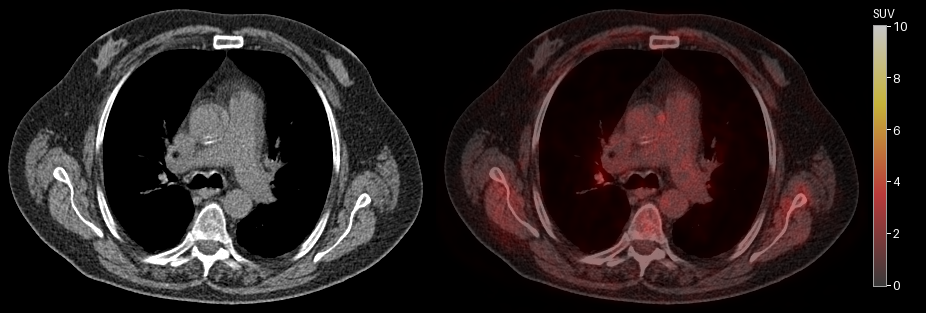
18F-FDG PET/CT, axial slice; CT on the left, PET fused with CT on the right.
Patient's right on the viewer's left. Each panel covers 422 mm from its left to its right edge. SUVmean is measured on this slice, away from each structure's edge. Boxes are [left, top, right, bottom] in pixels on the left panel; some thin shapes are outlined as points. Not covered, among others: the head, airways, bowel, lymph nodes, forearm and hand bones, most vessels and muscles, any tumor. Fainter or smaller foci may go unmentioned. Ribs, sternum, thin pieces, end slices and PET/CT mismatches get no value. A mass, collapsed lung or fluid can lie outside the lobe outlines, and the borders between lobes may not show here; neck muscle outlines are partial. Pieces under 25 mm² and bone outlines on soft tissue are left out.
Chest.
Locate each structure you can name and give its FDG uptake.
The lower lobe of the left lung is at [238, 205, 314, 257], mean SUV 0.5. Lower lobe of the right lung at outline 191,213 183,234 166,246 147,249 131,237 164,232 165,228 167,230. The upper lobe of the left lung is at [228, 50, 332, 223], mean SUV 0.5. Upper lobe of the right lung, [104, 50, 224, 234], mean SUV 0.4. The aorta is at [190, 105, 223, 140] and [222, 188, 252, 218], mean SUV 1.6. Pulmonary artery outline 242,88 249,91 258,104 254,155 269,188 269,195 261,201 251,198 239,183 233,168 227,164 204,164 187,169 175,167 178,159 194,155 224,134 228,105 236,91: mean SUV 1.6. Left paraspinal muscles [211, 264, 252, 284]: mean SUV 0.6. The right paraspinal muscles are at [161, 261, 201, 281], mean SUV 0.7. The left scapula is at outline 362,194 368,195 369,202 355,211 348,232 336,245 315,261 315,256 318,253 331,247 345,232 355,204. Right scapula: outline 58,167 62,168 68,176 73,192 72,200 78,212 85,220 98,228 101,235 84,222 73,208 69,186 54,176 54,170. The sternum is at [213, 35, 242, 48]. Vertebrae (parts of two levels), [193, 204, 227, 241] and [191, 247, 227, 258] and [201, 258, 212, 275] and [171, 258, 187, 264] and [227, 261, 238, 266], mean SUV 2.0. Right ribs at outline 125,76 110,105 109,114 104,124 103,138 100,146 96,149 99,124 105,107 114,88 121,83 and [99, 191, 120, 238] and outline 188,234 192,239 191,245 170,261 155,263 145,260 176,248. The left ribs are at outline 318,88 331,110 337,133 338,170 333,163 332,131 and outline 324,216 326,216 326,221 317,240 303,255 295,260 293,258 298,254 302,244 312,235 and [225, 239, 246, 262].